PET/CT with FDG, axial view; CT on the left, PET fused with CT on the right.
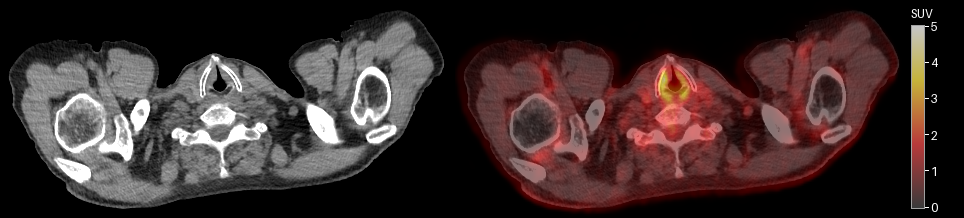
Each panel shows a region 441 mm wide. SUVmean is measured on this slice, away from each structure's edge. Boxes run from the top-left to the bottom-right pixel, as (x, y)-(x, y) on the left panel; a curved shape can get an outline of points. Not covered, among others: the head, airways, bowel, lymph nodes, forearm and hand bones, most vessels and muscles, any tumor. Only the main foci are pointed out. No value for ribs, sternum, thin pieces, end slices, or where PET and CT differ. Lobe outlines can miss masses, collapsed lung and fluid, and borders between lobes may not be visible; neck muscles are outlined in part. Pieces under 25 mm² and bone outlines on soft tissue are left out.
Level of the lower cervical spine.
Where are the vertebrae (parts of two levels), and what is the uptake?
At (200, 104)-(236, 125) and (233, 126)-(259, 139) and (180, 130)-(208, 145) and (226, 131)-(236, 143); mean SUV 1.7.
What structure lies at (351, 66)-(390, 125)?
Left humerus, mean SUV 0.3.
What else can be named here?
Left clavicle: (307, 106)-(340, 144); mean SUV 0.4
Left paraspinal muscles (part): (229, 142)-(262, 171); mean SUV 0.8
Right paraspinal muscles (part): (183, 147)-(214, 174); mean SUV 0.8
Right rib: (172, 129)-(184, 137)
Right humerus: (55, 93)-(105, 152); mean SUV 0.3
Left rib: (255, 123)-(266, 131)
Right lobe of the thyroid: (193, 87)-(197, 95)
Right scapula: (97, 116)-(131, 159) and (55, 157)-(90, 182); mean SUV 0.5
Left scapula: (365, 123)-(395, 142); mean SUV 0.7
Right clavicle: (131, 100)-(148, 132); mean SUV 0.3